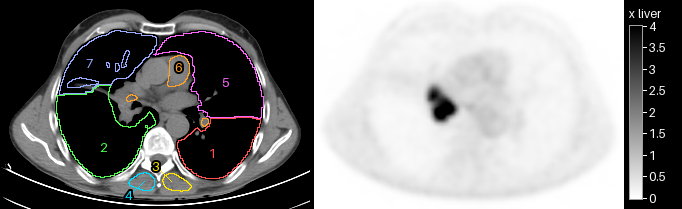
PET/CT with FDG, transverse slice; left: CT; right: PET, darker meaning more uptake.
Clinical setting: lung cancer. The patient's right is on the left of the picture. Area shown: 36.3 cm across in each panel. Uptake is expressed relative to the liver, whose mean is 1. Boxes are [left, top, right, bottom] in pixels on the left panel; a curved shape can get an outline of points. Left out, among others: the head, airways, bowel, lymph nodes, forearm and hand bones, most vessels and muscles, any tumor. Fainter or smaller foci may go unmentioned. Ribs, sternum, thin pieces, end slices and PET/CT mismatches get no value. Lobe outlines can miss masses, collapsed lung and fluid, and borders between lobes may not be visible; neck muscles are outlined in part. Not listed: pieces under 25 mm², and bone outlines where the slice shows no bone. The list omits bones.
Chest.
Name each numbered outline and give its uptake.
1: left lower lobe, mean uptake 0.2 times the liver's
2: right lower lobe, mean uptake 0.1 times the liver's
3: left deep back muscles, mean uptake 0.4 times the liver's
4: right deep back muscles, mean uptake 0.4 times the liver's
5: left upper lobe, mean uptake 0.2 times the liver's
6: pulmonary artery, mean uptake 0.7 times the liver's
7: right upper lobe, mean uptake 0.2 times the liver's
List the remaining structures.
Aorta: [142, 58, 167, 84] and [166, 114, 188, 137]; mean uptake 0.8 times the liver's
Focal uptake in the right lung field, in or next to the right lower lobe, at [112, 85, 144, 122]: peak above 4 times the liver's mean, the top of the scale.